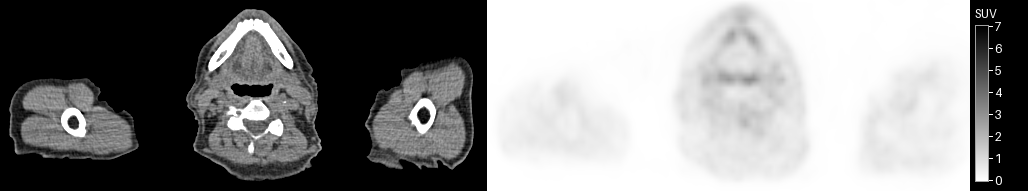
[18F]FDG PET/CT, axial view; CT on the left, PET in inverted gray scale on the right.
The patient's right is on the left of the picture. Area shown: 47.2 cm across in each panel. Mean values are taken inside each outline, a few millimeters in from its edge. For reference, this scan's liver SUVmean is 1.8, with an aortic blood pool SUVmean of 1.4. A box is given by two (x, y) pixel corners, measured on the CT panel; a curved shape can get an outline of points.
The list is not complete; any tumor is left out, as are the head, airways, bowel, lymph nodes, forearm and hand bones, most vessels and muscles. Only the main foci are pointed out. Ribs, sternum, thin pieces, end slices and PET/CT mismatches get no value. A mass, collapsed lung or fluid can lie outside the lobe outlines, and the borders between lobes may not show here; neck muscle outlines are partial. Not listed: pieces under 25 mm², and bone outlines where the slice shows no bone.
Level of the middle cervical spine.
[{"structure": "left humerus", "location": "(410, 98)-(435, 134)", "uptake": "SUVmean about 0.7"}, {"structure": "right humerus", "location": "(61, 107)-(85, 136)", "uptake": "SUVmean about 0.5"}, {"structure": "cervical vertebrae (parts of two levels)", "location": "(228, 100)-(268, 128) and (266, 120)-(282, 134) and (249, 143)-(253, 151)", "uptake": "SUVmean about 1.4"}]
There is a focus of increased uptake at the level of the middle of the neck, near the midline, in front of the spine (peak SUV 3.2 in this picture), at (255, 76)-(269, 83). A focus of increased uptake lies at the level of the middle of the neck, right of the midline, in front of the spine, at (238, 77)-(245, 80); peak SUV 2.8 in this picture.